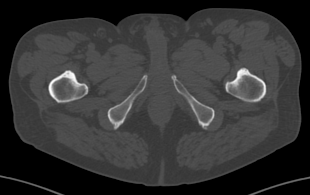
CT, axial slice, bone window.
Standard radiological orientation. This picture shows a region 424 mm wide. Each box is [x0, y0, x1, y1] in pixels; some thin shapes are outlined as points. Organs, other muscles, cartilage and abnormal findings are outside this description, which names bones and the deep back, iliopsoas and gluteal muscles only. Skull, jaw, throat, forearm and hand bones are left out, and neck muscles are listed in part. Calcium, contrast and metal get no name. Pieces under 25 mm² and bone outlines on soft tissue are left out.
The slice passes through the pelvis.
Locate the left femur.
At [225, 68, 266, 102].
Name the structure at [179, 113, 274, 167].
Left gluteus maximus.
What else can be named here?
Left ischiopubic ramus and ischium: outline 172,75 196,100 214,110 214,118 206,129 199,124 193,110 178,94
Right femur: [48, 70, 87, 102]
Right gluteus maximus: [47, 114, 144, 166]
Right ischiopubic ramus and ischium: outline 143,75 147,75 146,85 132,101 123,122 115,129 108,119 108,110 126,99 137,87